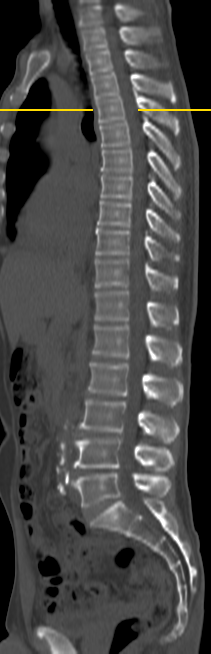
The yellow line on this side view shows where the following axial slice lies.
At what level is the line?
The line crosses the T5 vertebral body.
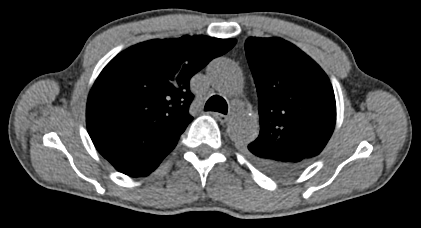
CT, axial slice, soft-tissue window.
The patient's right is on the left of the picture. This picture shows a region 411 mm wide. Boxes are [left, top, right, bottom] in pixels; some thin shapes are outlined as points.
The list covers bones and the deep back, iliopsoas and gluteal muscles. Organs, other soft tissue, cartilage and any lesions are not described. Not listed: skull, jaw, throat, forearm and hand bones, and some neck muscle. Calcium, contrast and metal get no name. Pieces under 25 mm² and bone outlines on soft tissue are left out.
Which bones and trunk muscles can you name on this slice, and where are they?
Labeled structures:
T5 vertebra: [186, 116, 220, 147] and outline 187,153 196,156 200,161 205,161 212,154 222,154 225,160 217,161 209,168 203,184 197,168 184,158 184,154
Left 3rd rib: [332, 79, 342, 127]
Left 4th rib: [297, 162, 322, 181]
Left 5th rib: outline 237,153 255,170 268,177 274,187 267,189 258,184 248,166 238,160
Right 3rd rib: [89, 47, 120, 83]
Right 4th rib: [81, 128, 97, 160]
Right 5th rib: [112, 173, 139, 186]
Sternum: [208, 22, 240, 37]
Left scapula: outline 362,141 372,147 367,156 350,160 328,184 313,191 307,198 303,196 310,187 325,183 339,165 355,152
Right scapula: outline 51,132 57,135 76,168 84,176 97,182 103,192 99,192 91,182 81,177 61,150 44,144 43,137
Left deep back muscles: [209, 165, 242, 196]
Right deep back muscles: [164, 162, 199, 195]